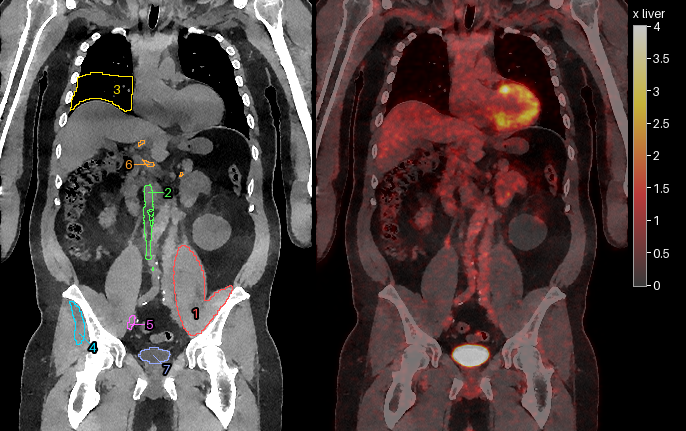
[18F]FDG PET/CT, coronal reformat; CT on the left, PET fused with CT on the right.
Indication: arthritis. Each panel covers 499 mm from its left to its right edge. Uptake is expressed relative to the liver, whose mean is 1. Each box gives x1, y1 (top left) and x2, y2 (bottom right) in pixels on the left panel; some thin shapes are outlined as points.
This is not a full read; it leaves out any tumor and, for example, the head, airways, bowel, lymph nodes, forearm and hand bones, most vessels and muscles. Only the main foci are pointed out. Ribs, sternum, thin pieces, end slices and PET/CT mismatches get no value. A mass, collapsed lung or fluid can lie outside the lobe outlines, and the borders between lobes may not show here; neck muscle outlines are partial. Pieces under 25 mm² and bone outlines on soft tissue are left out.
The plane lies in the middle of the trunk.
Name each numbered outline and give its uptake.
1: left iliopsoas, mean uptake 0.2 times the liver's
2: inferior vena cava, mean uptake 0.5 times the liver's
3: right middle lobe, mean uptake 0.3 times the liver's
4: right gluteus minimus, mean uptake 0.2 times the liver's
5: right iliac vein
6: portal and splenic vein
7: urinary bladder, peak above 4 times the liver's mean, the top of the scale
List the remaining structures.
Gallbladder: x1=96 y1=139 x2=111 y2=145
Left kidney: x1=208 y1=216 x2=229 y2=243
Right kidney: x1=99 y1=207 x2=114 y2=225
Liver: x1=62 y1=100 x2=169 y2=173; here 0.9 times the whole liver's mean
Left lower lobe: x1=239 y1=129 x2=248 y2=135
Left upper lobe: x1=178 y1=27 x2=247 y2=130; mean uptake 0.2 times the liver's
Right upper lobe: x1=79 y1=34 x2=131 y2=75; mean uptake 0.2 times the liver's
Pancreas: x1=182 y1=159 x2=193 y2=173 and x1=135 y1=177 x2=142 y2=184; mean uptake 0.6 times the liver's
Stomach: x1=178 y1=136 x2=212 y2=154; mean uptake 0.6 times the liver's
Left thyroid lobe: x1=161 y1=6 x2=164 y2=10
Myocardium: outline 192,82 201,82 212,87 220,97 223,111 217,124 201,130 190,130 183,128 171,119 168,109 179,116 186,124 194,126 207,124 216,116 218,105 207,90 194,88 185,93 178,93 177,91 183,86; mean uptake 2.1 times the liver's
Right atrium: x1=132 y1=86 x2=167 y2=123; mean uptake 0.8 times the liver's
Left ventricle: x1=167 y1=89 x2=217 y2=125; mean uptake 1.6 times the liver's
Right ventricle: x1=164 y1=116 x2=171 y2=123
Aorta: x1=138 y1=35 x2=170 y2=101 and x1=151 y1=204 x2=168 y2=244; mean uptake 0.9 times the liver's
Left iliac artery: x1=161 y1=277 x2=171 y2=289 and x1=164 y1=296 x2=166 y2=303
Right iliac artery: x1=136 y1=287 x2=156 y2=306; mean uptake 0.7 times the liver's
Left iliac vein: outline 162,282 167,285 168,290 171,292 172,303 176,307 181,322 180,325 173,318 171,306 167,303 164,295 165,292 162,289
Pulmonary artery: x1=157 y1=59 x2=173 y2=78; mean uptake 0.9 times the liver's
Left gluteus medius: x1=230 y1=302 x2=253 y2=358; mean uptake 0.3 times the liver's
Right gluteus medius: x1=52 y1=310 x2=72 y2=360; mean uptake 0.2 times the liver's
Left gluteus minimus: x1=224 y1=309 x2=237 y2=359; mean uptake 0.3 times the liver's
Right iliopsoas: x1=80 y1=247 x2=139 y2=335; mean uptake 0.2 times the liver's
Left ilium and acetabulum: outline 236,286 242,286 249,296 238,300 237,303 231,306 221,327 221,343 219,345 208,345 203,349 196,350 193,354 195,364 191,368 188,364 186,347 194,337 207,328; mean uptake 0.3 times the liver's
Left pubic bone: x1=163 y1=376 x2=176 y2=399; mean uptake 0.2 times the liver's
Right ilium and acetabulum: outline 73,284 78,287 98,323 105,331 121,342 125,354 120,365 115,363 115,356 108,353 104,346 91,344 87,322 81,307 75,300 63,295 63,291; mean uptake 0.3 times the liver's
Right pubic bone: x1=133 y1=377 x2=146 y2=398; mean uptake 0.3 times the liver's
Left femur: x1=197 y1=346 x2=237 y2=428; mean uptake 0.1 times the liver's
Right femur: x1=67 y1=344 x2=112 y2=428; mean uptake 0.2 times the liver's
Left humerus: outline 255,0 282,0 282,36 284,37 284,43 290,56 291,64 294,67 311,121 311,194 308,189 311,171 309,142 297,111 285,67 278,56 271,31 264,21 255,14 255,9 253,8 253,1; mean uptake 0.2 times the liver's
Right humerus: outline 27,0 56,0 56,8 55,13 43,25 38,35 34,53 29,61 22,86 20,87 20,93 3,137 0,154 0,104 9,80 16,51 18,50 19,39 26,23 28,14; mean uptake 0.2 times the liver's
Left scapula: x1=234 y1=0 x2=247 y2=6
Right scapula: x1=65 y1=0 x2=75 y2=8
Right ribs: x1=112 y1=27 x2=125 y2=35 and x1=92 y1=32 x2=99 y2=39 and x1=80 y1=42 x2=87 y2=50 and x1=75 y1=56 x2=82 y2=65 and x1=70 y1=72 x2=78 y2=83 and x1=65 y1=91 x2=71 y2=103 and x1=59 y1=114 x2=65 y2=126 and x1=56 y1=145 x2=60 y2=158 and x1=55 y1=176 x2=61 y2=188 and x1=54 y1=199 x2=59 y2=204
Left ribs: x1=188 y1=27 x2=203 y2=33 and x1=214 y1=35 x2=222 y2=40 and x1=226 y1=47 x2=234 y2=54 and x1=232 y1=60 x2=239 y2=68 and x1=235 y1=76 x2=242 y2=85 and x1=242 y1=94 x2=248 y2=105 and x1=247 y1=115 x2=253 y2=126 and x1=252 y1=146 x2=257 y2=160 and x1=247 y1=180 x2=252 y2=195 and x1=249 y1=205 x2=253 y2=210